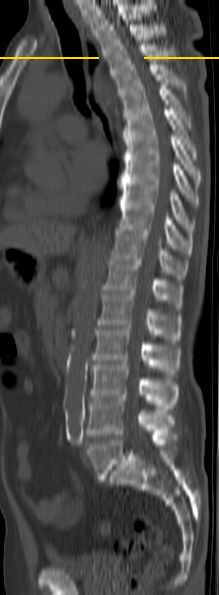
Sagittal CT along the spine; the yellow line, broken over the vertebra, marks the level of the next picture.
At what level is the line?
The line runs through the body of T3.
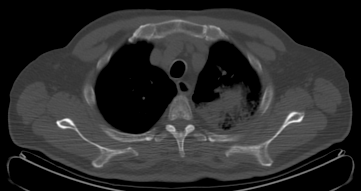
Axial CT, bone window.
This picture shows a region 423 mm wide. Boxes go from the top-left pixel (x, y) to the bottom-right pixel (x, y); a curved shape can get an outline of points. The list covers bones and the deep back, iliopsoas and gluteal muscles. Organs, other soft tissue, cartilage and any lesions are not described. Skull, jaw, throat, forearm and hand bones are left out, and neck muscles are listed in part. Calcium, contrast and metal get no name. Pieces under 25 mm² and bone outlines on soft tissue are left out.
The T3 vertebra is at (169, 97) to (191, 120) and outline (166, 126) (174, 128) (177, 132) (182, 132) (191, 126) (193, 127) (183, 139) (183, 156) (179, 153) (175, 137) (166, 129). Part of T4: (196, 134) to (205, 140) and (155, 134) to (164, 141). Left 1st rib: (218, 30) to (227, 38). The left 2nd rib is at (248, 55) to (261, 72). Left 3rd rib: (260, 89) to (271, 114). The left 4th rib is at outline (197, 124) (211, 131) (213, 135) (225, 135) (238, 138) (234, 141) (213, 140) (209, 138) (207, 132) (198, 128). Right 1st rib: (129, 30) to (139, 41). Right 2nd rib at (97, 52) to (110, 69). Right 3rd rib at (85, 86) to (94, 105). The right 4th rib is at (106, 127) to (164, 141). Sternum at (153, 19) to (205, 38). Left scapula: outline (293, 110) (302, 111) (303, 117) (299, 122) (286, 126) (271, 141) (268, 147) (270, 164) (262, 164) (250, 152) (235, 151) (226, 154) (228, 148) (235, 143) (253, 144) (272, 136) (287, 114). Right scapula at outline (62, 118) (70, 118) (80, 132) (95, 143) (112, 148) (130, 146) (137, 154) (131, 151) (118, 153) (102, 165) (95, 166) (92, 162) (98, 153) (97, 148) (73, 129) (59, 127) (56, 121). The left deep back muscles are at (186, 137) to (210, 157). Right deep back muscles at (151, 135) to (176, 155).